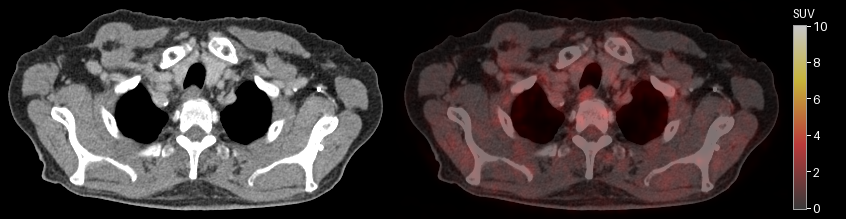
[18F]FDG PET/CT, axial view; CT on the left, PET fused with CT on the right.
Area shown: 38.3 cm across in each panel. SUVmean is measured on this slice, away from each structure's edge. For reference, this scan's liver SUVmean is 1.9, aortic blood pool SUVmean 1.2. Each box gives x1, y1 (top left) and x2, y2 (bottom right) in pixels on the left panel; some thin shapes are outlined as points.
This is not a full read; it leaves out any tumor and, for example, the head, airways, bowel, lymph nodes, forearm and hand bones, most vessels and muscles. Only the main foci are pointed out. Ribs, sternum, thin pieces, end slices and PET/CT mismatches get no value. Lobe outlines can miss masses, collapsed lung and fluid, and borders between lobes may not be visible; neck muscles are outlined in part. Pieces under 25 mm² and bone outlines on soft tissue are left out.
Lower neck and top of the chest.
Anatomy and uptake:
- Left upper lobe: x1=222 y1=84 x2=270 y2=143; SUVmean 0.5, well below the liver
- Right upper lobe: x1=115 y1=87 x2=165 y2=141; SUVmean 0.6, well below the liver
- Left thyroid lobe: x1=198 y1=54 x2=224 y2=86; SUVmean 1.1, below the liver
- Right thyroid lobe: x1=174 y1=54 x2=197 y2=83
- Left deep back muscles: x1=200 y1=150 x2=230 y2=175; SUVmean 0.8
- Right deep back muscles: x1=159 y1=148 x2=188 y2=176; SUVmean 0.7
- Left clavicle: x1=210 y1=38 x2=236 y2=62; SUVmean 0.9
- Right clavicle: x1=160 y1=45 x2=189 y2=67; SUVmean 0.6
- Left scapula: outline 324,114 336,117 337,125 322,139 322,149 313,161 314,189 306,190 304,170 296,163 279,163 256,175 250,183 248,179 257,169 298,153; SUVmean 0.6
- Right scapula: outline 55,107 66,107 71,112 76,137 83,147 94,155 127,164 136,174 135,180 132,181 126,171 103,159 102,162 90,162 85,168 83,182 73,183 71,177 78,168 78,158 66,127 51,115; SUVmean 0.6
- Vertebrae (parts of two levels): x1=180 y1=102 x2=210 y2=132 and outline 179,136 184,136 189,142 201,142 206,136 214,137 213,143 198,154 194,178 189,176 191,156 177,141 and x1=162 y1=145 x2=173 y2=155 and x1=217 y1=147 x2=228 y2=156; SUVmean 1.5
- Right ribs: x1=115 y1=76 x2=139 y2=93 and x1=103 y1=110 x2=116 y2=136 and x1=145 y1=147 x2=159 y2=155
- Left ribs: x1=255 y1=77 x2=278 y2=96 and x1=268 y1=120 x2=282 y2=141